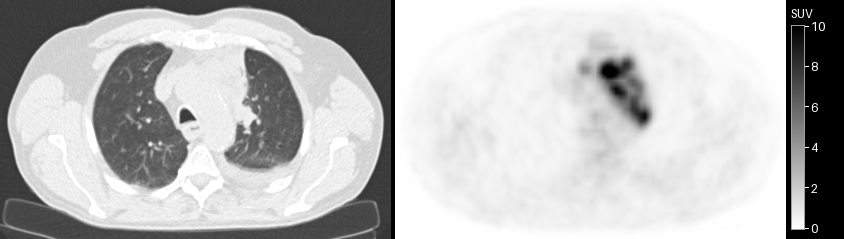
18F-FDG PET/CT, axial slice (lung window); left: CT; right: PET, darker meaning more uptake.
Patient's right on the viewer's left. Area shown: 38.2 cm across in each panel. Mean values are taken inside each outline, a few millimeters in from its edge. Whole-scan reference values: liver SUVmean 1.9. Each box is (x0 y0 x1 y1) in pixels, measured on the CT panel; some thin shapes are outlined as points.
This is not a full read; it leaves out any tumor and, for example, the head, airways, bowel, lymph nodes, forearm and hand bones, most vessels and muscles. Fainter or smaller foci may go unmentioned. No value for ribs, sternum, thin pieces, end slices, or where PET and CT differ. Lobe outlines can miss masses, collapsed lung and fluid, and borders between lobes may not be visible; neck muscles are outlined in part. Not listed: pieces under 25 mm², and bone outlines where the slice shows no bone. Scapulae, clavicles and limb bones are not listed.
Thoracic level.
Outlined structures:
Left upper lobe: (227 45 305 169); SUVmean about 0.5, well below the liver
Right upper lobe: (90 37 189 190); SUVmean about 0.5, well below the liver
Aorta: (186 83 235 148); SUVmean about 1.6, below the liver
Left deep back muscles: (207 191 239 215); SUVmean about 0.8
Right deep back muscles: (165 195 197 215); SUVmean about 0.7
Sternum: (182 30 216 48)
Vertebrae (parts of two levels): (184 146 216 175) and (184 180 196 190) and (205 180 218 190) and (187 183 219 205); SUVmean about 1.6
Right ribs: (87 122 96 152) and (152 170 184 197) and (105 176 135 193)
Left ribs: (243 36 269 52) and (302 123 307 155) and (267 177 290 192)
Increased uptake in the chest, left of the midline, next to the left upper lobe and the aorta covers (183 54 257 129) (peak over SUV 10, where the scale ends).